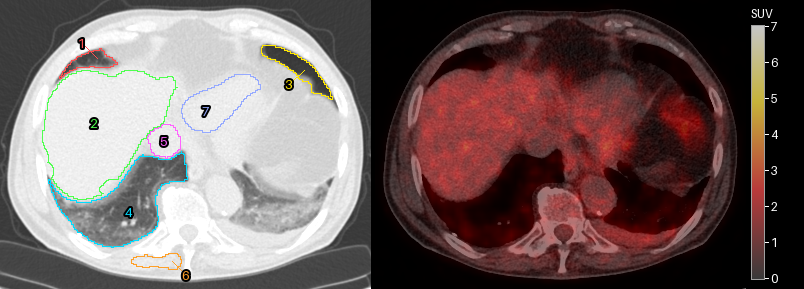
FDG PET/CT, transverse slice (lung window); CT on the left, PET fused with CT on the right.
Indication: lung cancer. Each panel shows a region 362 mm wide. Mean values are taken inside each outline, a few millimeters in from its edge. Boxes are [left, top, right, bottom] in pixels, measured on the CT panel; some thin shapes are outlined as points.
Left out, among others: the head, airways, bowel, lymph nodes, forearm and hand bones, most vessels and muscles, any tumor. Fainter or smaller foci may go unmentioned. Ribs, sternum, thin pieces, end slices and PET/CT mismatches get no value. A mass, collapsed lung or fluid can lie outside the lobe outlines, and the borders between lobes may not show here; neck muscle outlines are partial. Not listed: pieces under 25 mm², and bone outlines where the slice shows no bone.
Level of the lung bases and upper abdomen.
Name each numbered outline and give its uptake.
1: right middle lobe
2: liver, SUVmean 1.9
3: left upper lobe, SUVmean 0.2
4: right lower lobe, SUVmean 0.7
5: inferior vena cava, SUVmean 1.2
6: right deep back muscles, SUVmean 0.9
7: right ventricle, SUVmean 1.4
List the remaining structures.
Left lower lobe: [231, 168, 300, 225] and [278, 209, 318, 232] and [238, 212, 257, 224] and [313, 187, 326, 201] and [243, 163, 249, 172] and [326, 179, 332, 186]; SUVmean 0.4
Myocardium: [213, 90, 264, 158]; SUVmean 1.8
Right atrium: [176, 119, 192, 141]
Aorta: [207, 176, 241, 215]; SUVmean 1.3
Left deep back muscles: [193, 250, 247, 269]; SUVmean 0.8
Vertebrae (parts of two levels): [154, 187, 213, 256] and [213, 242, 220, 250] and [184, 248, 193, 272]; SUVmean 1.4
Right ribs: [33, 87, 47, 127] and [37, 156, 47, 196] and outline 161,223 166,226 166,234 149,251 139,252 134,249 151,237 and outline 71,234 76,236 80,234 81,238 88,244 93,245 102,253 110,255 97,258 85,252 71,240
Left ribs: [335, 88, 346, 115] and [338, 144, 346, 176] and [290, 210, 326, 249] and outline 210,221 223,235 240,245 241,249 237,251 225,250 220,241 209,231